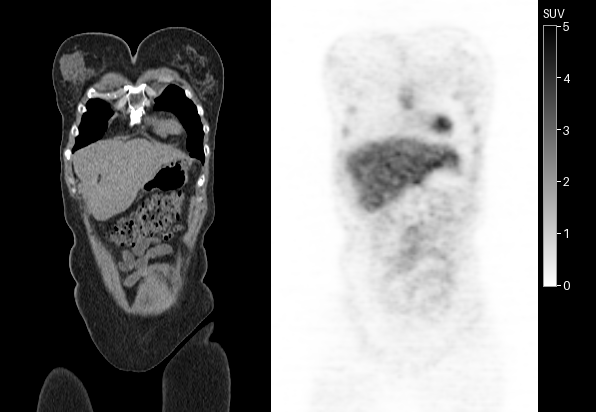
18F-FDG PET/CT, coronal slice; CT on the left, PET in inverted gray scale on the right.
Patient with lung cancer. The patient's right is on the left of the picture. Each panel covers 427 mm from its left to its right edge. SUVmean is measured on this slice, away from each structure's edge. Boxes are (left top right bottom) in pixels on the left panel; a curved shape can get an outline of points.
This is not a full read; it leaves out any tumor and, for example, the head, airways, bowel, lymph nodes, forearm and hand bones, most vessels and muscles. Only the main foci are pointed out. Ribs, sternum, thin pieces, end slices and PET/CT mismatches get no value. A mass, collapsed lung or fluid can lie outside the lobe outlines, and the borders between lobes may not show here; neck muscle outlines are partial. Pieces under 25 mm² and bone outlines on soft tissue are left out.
The plane lies in the front part of the trunk.
Liver, (73 139 184 220), SUVmean 2.7. The left lower lobe is at (190 146 203 162). The right middle lobe is at (74 99 111 149), SUVmean 0.5, well below the liver. Left upper lobe, (155 86 203 151), SUVmean 0.4, well below the liver. Stomach (141 159 187 192): SUVmean 1.2, below the liver. The myocardium is at (167 120 181 134). Right ventricle, (152 118 167 136), SUVmean 2.3, similar to the liver. Sternum at (126 84 145 123). Right ribs: (88 90 94 96) and (78 105 86 111) and (71 127 78 136) and (65 150 70 158). The left ribs are at (183 90 190 96) and (197 107 202 115) and (203 125 207 132) and (204 146 207 154) and (198 176 203 184).